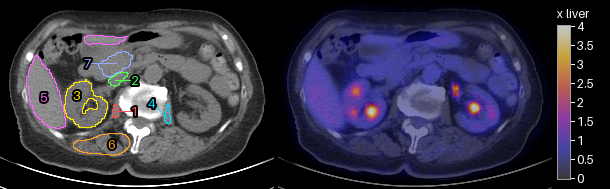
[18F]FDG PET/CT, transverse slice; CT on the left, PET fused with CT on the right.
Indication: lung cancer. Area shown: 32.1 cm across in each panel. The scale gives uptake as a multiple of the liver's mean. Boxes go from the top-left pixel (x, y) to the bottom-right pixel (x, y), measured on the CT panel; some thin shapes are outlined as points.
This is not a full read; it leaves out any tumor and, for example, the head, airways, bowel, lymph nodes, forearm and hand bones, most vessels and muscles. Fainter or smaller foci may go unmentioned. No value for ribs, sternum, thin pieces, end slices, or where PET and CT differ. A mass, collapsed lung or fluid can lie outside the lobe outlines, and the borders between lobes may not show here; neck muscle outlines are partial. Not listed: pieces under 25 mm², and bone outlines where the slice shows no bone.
Abdomen.
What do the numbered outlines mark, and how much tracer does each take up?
1: right psoas
2: inferior vena cava
3: right kidney, mean uptake 1.7 times the liver's
4: left psoas
5: liver, here 1.0 times the whole liver's mean
6: right deep back muscles, mean uptake 0.3 times the liver's
7: pancreas, mean uptake 0.7 times the liver's
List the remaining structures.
Left kidney: (176, 85) to (220, 131); mean uptake 1.1 times the liver's
Stomach: (88, 29) to (182, 55); mean uptake 0.8 times the liver's
Aorta: (143, 64) to (161, 82); mean uptake 0.8 times the liver's
Left deep back muscles: (141, 134) to (199, 161); mean uptake 0.4 times the liver's
Vertebrae (parts of two levels): (129, 83) to (163, 101) and (124, 104) to (158, 118) and (124, 120) to (129, 126) and (127, 126) to (149, 152)
Right ribs: (25, 54) to (31, 61) and (22, 89) to (26, 101) and (51, 130) to (61, 137) and (78, 133) to (86, 135)
Left rib: (220, 121) to (229, 131)
On PET there is increased uptake at (174, 84) to (180, 95) and (190, 102) to (201, 113), in or next to the left kidney (highest among them: peak above 4 times the liver's mean, the top of the scale). Increased uptake in or close to the right kidney lies at (74, 87) to (81, 95) and (88, 104) to (99, 118); highest among them: peak above 4 times the liver's mean, the top of the scale.